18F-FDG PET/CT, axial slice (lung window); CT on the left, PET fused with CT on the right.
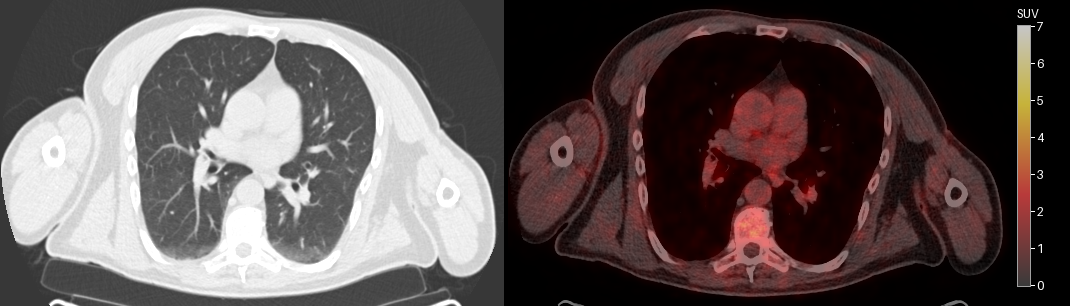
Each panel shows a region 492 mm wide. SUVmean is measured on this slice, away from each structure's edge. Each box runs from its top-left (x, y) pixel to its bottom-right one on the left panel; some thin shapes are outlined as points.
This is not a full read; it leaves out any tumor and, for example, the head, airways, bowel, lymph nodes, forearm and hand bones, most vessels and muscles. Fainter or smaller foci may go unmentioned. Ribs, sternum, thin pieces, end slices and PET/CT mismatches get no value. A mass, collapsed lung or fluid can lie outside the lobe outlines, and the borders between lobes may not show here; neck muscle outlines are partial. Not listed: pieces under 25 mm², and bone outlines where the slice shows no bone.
Thoracic level.
Left lower lobe, (264, 182) to (353, 263) and (280, 167) to (294, 178), SUVmean 0.5. Right lower lobe, (140, 162) to (251, 259), SUVmean 0.5. Right middle lobe, (135, 111) to (220, 182), SUVmean 0.4. The left upper lobe is at (275, 39) to (374, 195), SUVmean 0.3. Right upper lobe (137, 33) to (273, 119): SUVmean 0.3. Left atrium at (251, 148) to (276, 162). Aorta, (226, 90) to (263, 127) and (237, 179) to (263, 204), SUVmean 1.4. Pulmonary artery (266, 88) to (297, 132) and (303, 191) to (308, 198): SUVmean 1.4. Left deep back muscles, (248, 265) to (285, 283), SUVmean 0.9. The right deep back muscles are at (200, 265) to (236, 281), SUVmean 1.2. Left humerus (437, 178) to (459, 206): SUVmean 0.4. Right humerus, (42, 135) to (65, 167), SUVmean 0.6. Sternum at (248, 25) to (278, 37). The vertebrae (parts of two levels) are at (206, 209) to (279, 272) and (238, 267) to (247, 278), SUVmean 1.9. Right ribs at (178, 26) to (196, 38) and (129, 87) to (136, 116) and (126, 131) to (134, 150) and (127, 157) to (136, 175) and (131, 183) to (139, 210) and (141, 231) to (166, 263) and (216, 240) to (226, 256). The left ribs are at (329, 41) to (362, 73) and (377, 108) to (382, 135) and (372, 150) to (379, 167) and (360, 174) to (370, 193) and (351, 202) to (359, 229) and outline (263, 237) (271, 249) (290, 262) (294, 268) (317, 264) (335, 251) (339, 253) (325, 269) (313, 272) (291, 269) (280, 264) (262, 248).